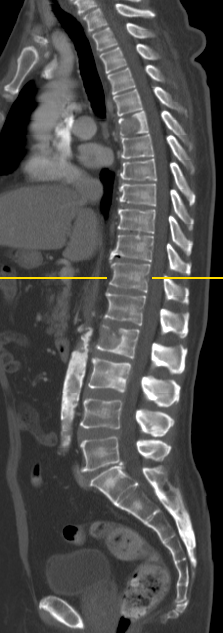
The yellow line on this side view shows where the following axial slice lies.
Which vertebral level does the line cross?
The line crosses the T12 vertebral body.
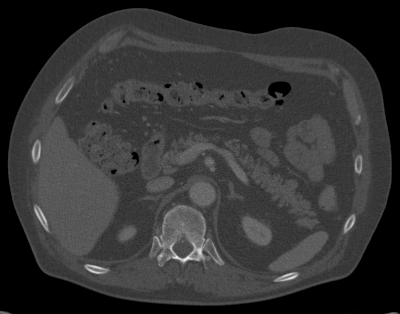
Transverse CT slice, bone window.
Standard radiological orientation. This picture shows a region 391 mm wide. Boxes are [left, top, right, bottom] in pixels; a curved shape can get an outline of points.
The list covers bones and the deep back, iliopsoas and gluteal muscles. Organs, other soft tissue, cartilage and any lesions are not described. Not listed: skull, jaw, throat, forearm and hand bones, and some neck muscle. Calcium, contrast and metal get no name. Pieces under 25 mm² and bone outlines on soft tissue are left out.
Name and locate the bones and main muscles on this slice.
Structures:
- T12 vertebra: [157, 205, 208, 266]
- Left 9th rib: [354, 155, 361, 174]
- Left 10th rib: [343, 215, 355, 234]
- Left 11th rib: [274, 273, 296, 281]
- Left 12th rib: [205, 239, 223, 264]
- Right 8th rib: [56, 79, 73, 103]
- Right 9th rib: [32, 141, 39, 163]
- Right 10th rib: [34, 205, 50, 232]
- Right 11th rib: [85, 264, 108, 274]
- Right 12th rib: [150, 237, 160, 255]
- Left deep back muscles: [186, 265, 258, 294]
- Right deep back muscles: [116, 261, 176, 286]